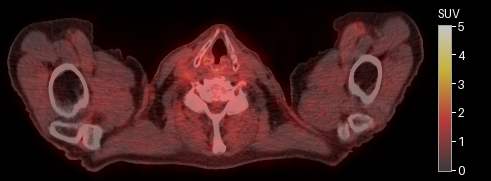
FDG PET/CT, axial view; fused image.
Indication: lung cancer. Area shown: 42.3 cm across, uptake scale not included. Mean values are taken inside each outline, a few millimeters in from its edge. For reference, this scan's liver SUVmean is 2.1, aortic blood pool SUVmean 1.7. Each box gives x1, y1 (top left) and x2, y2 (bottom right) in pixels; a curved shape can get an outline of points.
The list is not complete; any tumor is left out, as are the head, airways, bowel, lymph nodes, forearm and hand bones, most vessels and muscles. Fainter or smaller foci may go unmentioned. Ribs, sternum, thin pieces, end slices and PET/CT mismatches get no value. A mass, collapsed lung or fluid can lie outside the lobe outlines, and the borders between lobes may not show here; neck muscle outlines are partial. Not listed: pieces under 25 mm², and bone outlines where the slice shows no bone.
The slice passes through the lower neck.
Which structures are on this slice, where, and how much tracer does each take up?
[{"structure": "left deep back muscles (part)", "location": "x1=224 y1=118 x2=251 y2=146", "uptake": "SUVmean 1.2"}, {"structure": "right deep back muscles (part)", "location": "x1=176 y1=118 x2=205 y2=145", "uptake": "SUVmean 1.1"}, {"structure": "left clavicle", "location": "x1=337 y1=124 x2=348 y2=139"}, {"structure": "right clavicle", "location": "x1=82 y1=124 x2=104 y2=148", "uptake": "SUVmean 0.6"}, {"structure": "left humerus", "location": "x1=349 y1=54 x2=381 y2=106", "uptake": "SUVmean 0.4"}, {"structure": "right humerus", "location": "x1=48 y1=63 x2=88 y2=120", "uptake": "SUVmean 0.4"}, {"structure": "left scapula", "location": "x1=347 y1=114 x2=373 y2=132", "uptake": "SUVmean 0.6"}, {"structure": "right scapula", "location": "x1=49 y1=120 x2=86 y2=142", "uptake": "SUVmean 0.5"}, {"structure": "cervical vertebrae (parts of two levels)", "location": "x1=190 y1=78 x2=245 y2=100 and outline 190,92 206,104 212,115 220,115 236,96 245,99 230,105 218,119 218,135 225,146 223,151 213,151 213,119 203,109 201,111 184,102 and x1=227 y1=101 x2=248 y2=114 and x1=187 y1=104 x2=200 y2=111", "uptake": "SUVmean 1.5"}]